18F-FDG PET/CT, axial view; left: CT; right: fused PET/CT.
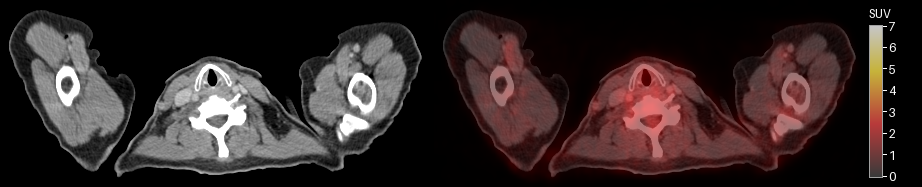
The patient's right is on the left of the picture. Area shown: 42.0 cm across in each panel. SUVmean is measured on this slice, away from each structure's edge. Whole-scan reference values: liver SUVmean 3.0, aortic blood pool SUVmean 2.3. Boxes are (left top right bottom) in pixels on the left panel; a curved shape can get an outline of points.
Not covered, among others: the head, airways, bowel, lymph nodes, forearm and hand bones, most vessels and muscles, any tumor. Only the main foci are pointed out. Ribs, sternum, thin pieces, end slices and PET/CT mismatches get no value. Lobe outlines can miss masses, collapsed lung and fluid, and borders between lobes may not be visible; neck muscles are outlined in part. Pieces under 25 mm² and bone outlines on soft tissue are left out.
Middle of the neck.
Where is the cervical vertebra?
Outline 237,95 228,106 232,110 245,106 242,109 245,117 241,123 232,123 225,130 222,140 227,147 227,156 220,156 214,133 204,126 197,128 189,118 199,118 202,112 198,107 212,97 230,101.
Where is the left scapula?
At (341 114 369 133).
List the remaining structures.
Left deep back muscles (part): (228 129 253 154); SUVmean 1.2
Right humerus: (56 66 78 106); SUVmean 0.8
Left clavicle: (339 127 342 137)
Left humerus: (348 73 376 114); SUVmean 1.2
Right deep back muscles (part): (183 133 210 152); SUVmean 1.3